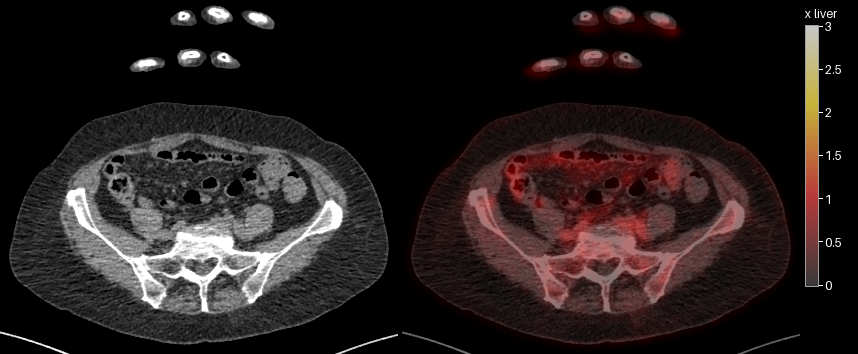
PET/CT with FDG, axial view; CT on the left, PET fused with CT on the right.
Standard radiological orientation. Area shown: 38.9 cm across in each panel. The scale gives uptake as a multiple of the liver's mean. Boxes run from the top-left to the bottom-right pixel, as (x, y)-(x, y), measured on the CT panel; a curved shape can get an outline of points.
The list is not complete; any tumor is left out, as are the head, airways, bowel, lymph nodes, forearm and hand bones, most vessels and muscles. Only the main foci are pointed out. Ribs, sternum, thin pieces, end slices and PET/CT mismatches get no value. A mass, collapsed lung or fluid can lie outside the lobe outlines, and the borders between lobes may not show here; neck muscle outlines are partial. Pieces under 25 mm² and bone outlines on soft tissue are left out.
The slice passes through the pelvis.
| Structure | Location | Uptake |
|---|---|---|
| left iliac artery | (227, 213)-(243, 232) | - |
| right iliac artery | (161, 228)-(167, 237) | - |
| left iliac vein | (210, 215)-(230, 229) | - |
| right iliac vein | (162, 228)-(177, 238) | - |
| left deep back muscles | (210, 282)-(241, 311) | mean uptake 0.3 times the liver's |
| right deep back muscles | (167, 284)-(197, 312) | mean uptake 0.2 times the liver's |
| left gluteus medius | outline (321, 233) (329, 233) (326, 246) (303, 269) (278, 286) (268, 288) (268, 278) (275, 265) (293, 248) | mean uptake 0.2 times the liver's |
| right gluteus medius | outline (67, 224) (78, 225) (109, 248) (134, 273) (140, 284) (138, 291) (130, 291) (87, 263) (68, 238) | mean uptake 0.3 times the liver's |
| left psoas | (242, 204)-(272, 235) | mean uptake 0.3 times the liver's |
| left iliacus | outline (318, 208) (320, 211) (317, 217) (291, 240) (270, 251) (262, 247) (262, 244) (287, 228) (306, 222) | mean uptake 0.2 times the liver's |
| right iliopsoas | (91, 205)-(163, 254) | mean uptake 0.3 times the liver's |
| left ilium | outline (327, 201) (340, 208) (338, 226) (312, 235) (281, 255) (270, 267) (261, 294) (248, 303) (242, 287) (258, 269) (262, 253) (280, 252) (297, 239) (319, 217) | mean uptake 0.5 times the liver's |
| right ilium | outline (81, 187) (90, 217) (98, 229) (122, 252) (133, 258) (141, 256) (141, 263) (150, 277) (163, 285) (164, 295) (158, 308) (142, 298) (144, 290) (130, 262) (82, 226) (73, 208) (68, 206) (65, 201) (68, 193) | mean uptake 0.5 times the liver's |
| sacrum | (142, 233)-(260, 297) | mean uptake 0.6 times the liver's |